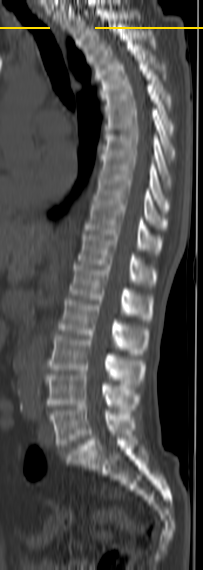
Sagittal CT along the spine; the yellow line, broken over the vertebra, marks the level of the next picture.
The slice is at T2.
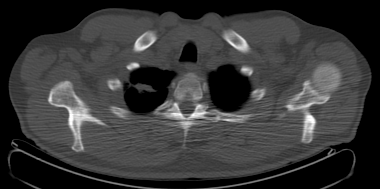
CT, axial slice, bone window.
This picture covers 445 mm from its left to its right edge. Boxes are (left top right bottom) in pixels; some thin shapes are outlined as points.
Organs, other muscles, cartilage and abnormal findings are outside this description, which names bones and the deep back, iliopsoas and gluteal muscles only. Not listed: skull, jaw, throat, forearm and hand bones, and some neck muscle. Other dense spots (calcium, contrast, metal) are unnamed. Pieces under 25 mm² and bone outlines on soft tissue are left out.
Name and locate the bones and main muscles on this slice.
Part of T1: (188 74 195 77). The T2 vertebra is at (174 79 202 100). Part of T3 at outline 174,103 178,104 183,115 191,114 195,105 200,104 216,121 196,118 197,122 188,128 185,136 177,119 161,116. Left rib 1 at (241 66 251 75). Left rib 2 at (251 89 264 100) and (203 84 206 92). Left rib 3: (208 107 250 122). Right rib 1 at (127 62 138 70). Right rib 2 at (107 79 121 90). Right rib 3: (111 107 128 118) and (156 98 172 112). Left clavicle: (223 30 249 53). Right clavicle: (133 31 156 53). The left humerus is at (309 63 341 98). Left scapula at (285 79 328 142). The right scapula is at outline 62,81 73,85 75,93 90,107 91,115 103,124 89,122 82,127 83,150 80,151 72,147 73,137 67,124 67,110 48,101 50,90. The left paraspinal muscles are at (191 120 220 146). Right paraspinal muscles at (152 120 181 148).